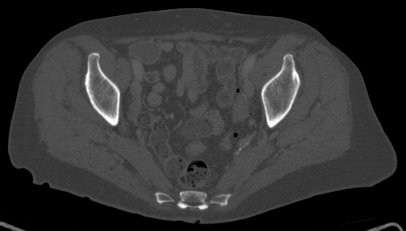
CT, axial slice, bone window.
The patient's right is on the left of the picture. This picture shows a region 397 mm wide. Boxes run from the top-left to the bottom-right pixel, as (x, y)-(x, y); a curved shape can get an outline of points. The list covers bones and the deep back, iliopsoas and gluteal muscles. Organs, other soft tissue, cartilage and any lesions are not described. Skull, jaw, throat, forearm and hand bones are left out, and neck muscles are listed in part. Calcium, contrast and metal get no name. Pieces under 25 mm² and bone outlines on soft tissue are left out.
Pelvis.
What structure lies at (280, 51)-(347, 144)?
Left gluteus medius.
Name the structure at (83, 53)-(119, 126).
Right ilium.
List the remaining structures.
Left gluteus minimus: (288, 53)-(316, 121)
Right gluteus maximus: outline (40, 119) (115, 156) (149, 188) (152, 203) (140, 200) (113, 181) (51, 152) (40, 136)
Left iliopsoas: (251, 36)-(295, 83)
Right gluteus medius: outline (51, 54) (59, 54) (62, 59) (62, 98) (65, 104) (82, 124) (96, 128) (104, 140) (96, 140) (79, 129) (60, 129) (40, 115) (36, 106) (37, 74)
Right gluteus minimus: (65, 53)-(98, 118)
Left gluteus maximus: outline (345, 124) (349, 130) (349, 143) (342, 152) (303, 164) (250, 195) (240, 195) (243, 187) (282, 151)
Right iliopsoas: (85, 39)-(129, 86)
Sacrum: (177, 191)-(230, 209) and (156, 193)-(175, 203)
Left ilium: (260, 53)-(299, 127)